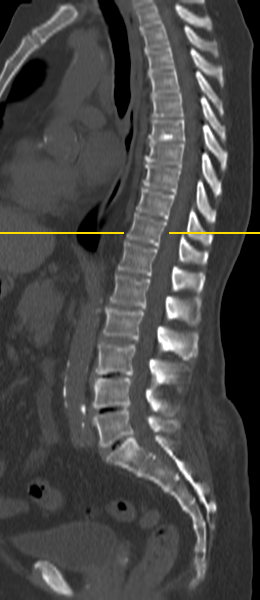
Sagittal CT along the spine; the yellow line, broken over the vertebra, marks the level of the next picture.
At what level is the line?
The line runs through the body of T11.
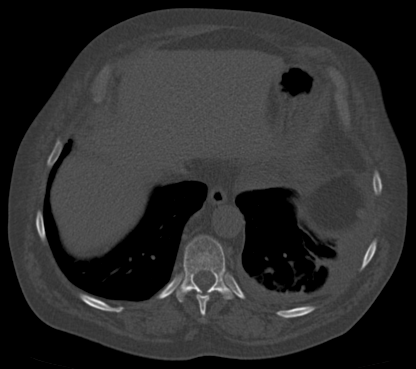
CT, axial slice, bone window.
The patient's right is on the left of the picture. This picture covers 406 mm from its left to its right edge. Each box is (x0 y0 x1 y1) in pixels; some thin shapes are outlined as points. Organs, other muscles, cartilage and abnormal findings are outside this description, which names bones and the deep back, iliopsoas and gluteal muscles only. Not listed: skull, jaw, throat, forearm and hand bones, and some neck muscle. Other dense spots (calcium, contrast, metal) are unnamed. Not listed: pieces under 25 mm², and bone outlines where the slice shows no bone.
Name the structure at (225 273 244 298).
Left 11th rib.
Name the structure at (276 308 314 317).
Left 10th rib.
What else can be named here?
T11 vertebra: (176 235 232 300)
Part of T10: (196 294 209 314)
Right 9th rib: (36 212 44 240)
Right 8th rib: (47 140 61 167)
Left 9th rib: (359 241 375 271)
Left deep back muscles: (209 300 266 336)
Right 10th rib: (81 295 123 311)
Left 8th rib: (373 172 381 194)
Right 11th rib: (159 273 182 297)
Right deep back muscles: (128 300 195 334)